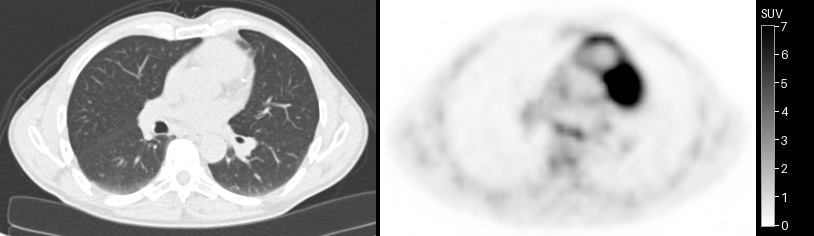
PET/CT with FDG, axial slice (lung window); CT on the left, PET in inverted gray scale on the right.
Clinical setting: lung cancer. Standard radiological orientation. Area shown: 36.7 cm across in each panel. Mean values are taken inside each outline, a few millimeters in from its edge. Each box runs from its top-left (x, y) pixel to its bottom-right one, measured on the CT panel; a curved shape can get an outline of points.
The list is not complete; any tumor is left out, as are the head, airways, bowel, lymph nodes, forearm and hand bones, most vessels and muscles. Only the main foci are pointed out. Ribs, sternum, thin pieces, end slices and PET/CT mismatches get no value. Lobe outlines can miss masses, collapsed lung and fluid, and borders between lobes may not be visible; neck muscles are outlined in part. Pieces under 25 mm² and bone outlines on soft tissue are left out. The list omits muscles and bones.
The slice passes through the chest.
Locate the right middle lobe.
Outline (161, 86) (163, 88) (160, 94) (146, 101) (138, 113) (136, 122) (132, 108) (136, 93).
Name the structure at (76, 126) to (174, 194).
Right lower lobe, SUVmean about 0.5.
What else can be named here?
Pulmonary artery: (147, 113) to (158, 122)
Right atrium: (166, 66) to (178, 86)
Right ventricle: (196, 39) to (246, 78); SUVmean about 3.2
Left lower lobe: (209, 129) to (309, 195); SUVmean about 0.5
Aorta: (179, 69) to (215, 97) and (199, 135) to (226, 162); SUVmean about 1.3
Left atrium: (179, 99) to (226, 126); SUVmean about 1.2
Right upper lobe: (67, 35) to (201, 155); SUVmean about 0.3
Left upper lobe: (229, 29) to (318, 143); SUVmean about 0.3